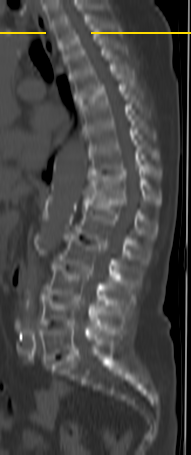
Sagittal CT along the spine; the yellow line, broken over the vertebra, marks the level of the next picture.
The slice is at T3.
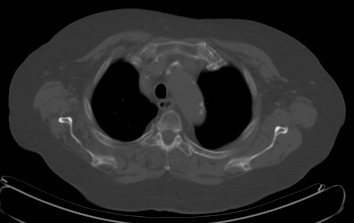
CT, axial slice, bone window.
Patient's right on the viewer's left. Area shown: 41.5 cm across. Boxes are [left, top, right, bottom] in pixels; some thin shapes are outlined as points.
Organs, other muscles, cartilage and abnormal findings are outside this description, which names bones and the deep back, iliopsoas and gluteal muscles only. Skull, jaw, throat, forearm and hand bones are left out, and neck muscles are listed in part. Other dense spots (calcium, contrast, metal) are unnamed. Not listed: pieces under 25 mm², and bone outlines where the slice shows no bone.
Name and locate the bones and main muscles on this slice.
Structures:
T3 vertebra: [157, 111, 181, 132] and [165, 148, 172, 153]
Part of T4: outline 158,132 166,145 169,145 178,135 191,153 188,155 176,146 144,147 144,143
Sternum: [152, 40, 200, 57]
Left scapula: outline 278,125 286,127 286,132 278,134 269,148 254,157 249,169 237,165 226,167 234,157 252,155 267,147
Right scapula: outline 60,117 72,119 71,130 81,144 96,154 112,156 115,163 113,165 110,163 92,164 90,154 78,145 69,131 70,126 65,122 60,122 58,120
Left deep back muscles: [171, 150, 195, 170]
Right deep back muscles: [135, 147, 162, 168]
Right ribs: [94, 47, 119, 83] and [133, 57, 140, 64] and [82, 90, 92, 120] and [134, 123, 156, 143] and [88, 124, 114, 146]
Left ribs: [211, 61, 223, 68] and [240, 61, 256, 97] and [231, 113, 260, 146] and outline 185,137 203,149 213,152 228,152 225,156 219,158 201,155 192,151